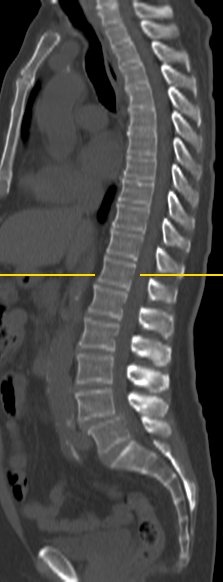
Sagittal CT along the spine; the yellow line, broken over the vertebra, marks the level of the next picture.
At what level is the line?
The slice is at T12.
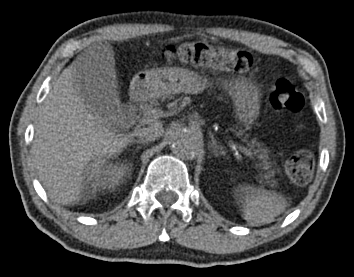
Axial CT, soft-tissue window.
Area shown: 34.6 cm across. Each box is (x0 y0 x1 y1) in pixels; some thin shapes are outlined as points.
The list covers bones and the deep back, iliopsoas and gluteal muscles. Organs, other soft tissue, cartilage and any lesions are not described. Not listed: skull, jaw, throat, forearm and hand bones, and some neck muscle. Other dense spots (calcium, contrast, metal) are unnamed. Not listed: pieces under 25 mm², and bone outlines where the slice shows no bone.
[{"structure": "part of T11", "location": "(160 230 168 240)"}, {"structure": "T12 vertebra", "location": "(137 155 191 221)"}, {"structure": "left 8th rib", "location": "(315 102 325 120)"}, {"structure": "left 9th rib", "location": "(321 148 328 167)"}, {"structure": "left 10th rib", "location": "(283 210 299 226)"}, {"structure": "left 11th rib", "location": "(230 227 248 234)"}, {"structure": "left 12th rib", "location": "(191 190 198 202)"}, {"structure": "right 8th rib", "location": "(37 84 48 101)"}, {"structure": "right 9th rib", "location": "(26 124 32 141)"}, {"structure": "right 10th rib", "location": "(33 179 45 200)"}, {"structure": "right 11th rib", "location": "(78 218 96 223)"}, {"structure": "right 12th rib", "location": "(129 187 142 205)"}, {"structure": "left deep back muscles", "location": "(172 218 242 251)"}, {"structure": "right deep back muscles", "location": "(78 215 159 244)"}]